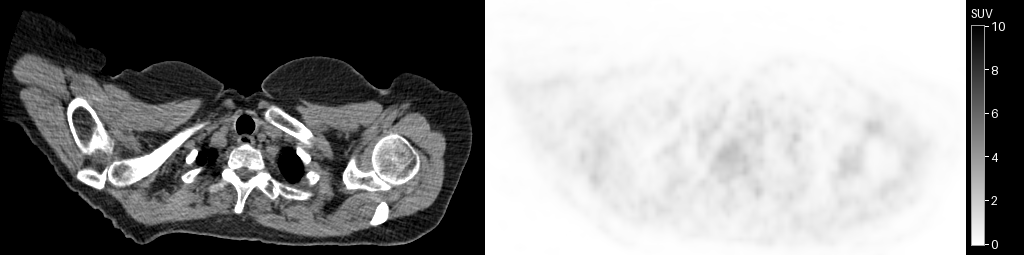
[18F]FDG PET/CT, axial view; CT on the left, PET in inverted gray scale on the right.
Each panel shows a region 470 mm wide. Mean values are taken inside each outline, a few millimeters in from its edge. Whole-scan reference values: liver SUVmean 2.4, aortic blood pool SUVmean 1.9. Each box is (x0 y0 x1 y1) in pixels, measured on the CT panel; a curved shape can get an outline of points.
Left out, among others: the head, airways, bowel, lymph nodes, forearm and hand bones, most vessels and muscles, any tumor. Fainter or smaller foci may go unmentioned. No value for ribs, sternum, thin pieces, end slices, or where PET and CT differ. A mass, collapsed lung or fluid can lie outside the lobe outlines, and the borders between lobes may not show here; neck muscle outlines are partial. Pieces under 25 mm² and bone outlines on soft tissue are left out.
The slice passes through the thoracic inlet.
| Structure | Location | Uptake |
|---|---|---|
| left upper lobe | (280 151 302 180) | - |
| right upper lobe | (200 157 205 162) | - |
| left thyroid lobe | (245 110 262 126) | - |
| right thyroid lobe | (229 111 242 124) | - |
| left deep back muscles | (248 192 274 216) | SUVmean 0.7 |
| right deep back muscles | (208 186 236 210) | SUVmean 0.7 |
| left clavicle | (267 108 313 147) | SUVmean 1.0 |
| right clavicle | outline 201,124 146,175 124,183 114,183 109,179 109,169 114,162 148,156 178,134 | SUVmean 1.0 |
| left humerus | (372 134 419 185) | SUVmean 0.5 |
| right humerus | (67 97 112 158) | SUVmean 0.7 |
| left scapula | (344 159 392 191) and (371 202 388 224) | SUVmean 0.9 |
| right scapula | (79 156 113 189) | SUVmean 0.5 |
| vertebrae (parts of two levels) | (223 144 263 211) and (255 174 277 197) and (212 184 222 188) | SUVmean 2.1 |
| right ribs | (186 150 197 162) and (182 169 200 182) | - |
| left ribs | (297 149 310 163) and (308 172 317 183) and outline 266,173 282,186 287,186 304,194 310,194 310,196 303,199 284,196 273,182 266,177 | - |